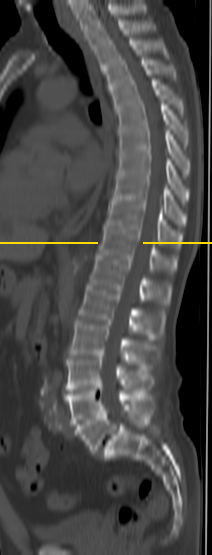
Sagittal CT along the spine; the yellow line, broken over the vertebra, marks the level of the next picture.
The slice is at T11.
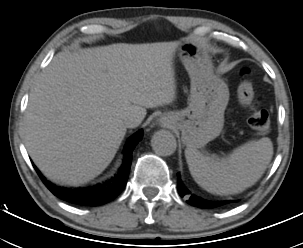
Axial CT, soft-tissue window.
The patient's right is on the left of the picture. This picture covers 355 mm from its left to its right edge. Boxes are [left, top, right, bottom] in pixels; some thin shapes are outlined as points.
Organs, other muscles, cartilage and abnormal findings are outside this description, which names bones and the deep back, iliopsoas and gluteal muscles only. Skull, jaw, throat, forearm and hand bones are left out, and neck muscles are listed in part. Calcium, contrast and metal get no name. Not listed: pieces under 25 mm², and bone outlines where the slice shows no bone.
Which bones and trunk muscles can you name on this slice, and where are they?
[{"structure": "part of T10", "location": "[146, 203, 153, 223]"}, {"structure": "T11 vertebra", "location": "[130, 155, 169, 205]"}, {"structure": "left 7th rib", "location": "[263, 63, 274, 77]"}, {"structure": "left 8th rib", "location": "[279, 106, 284, 123]"}, {"structure": "left 9th rib", "location": "[268, 155, 280, 177]"}, {"structure": "left 10th rib", "location": "[215, 205, 247, 217]"}, {"structure": "left 11th rib", "location": "[170, 185, 181, 203]"}, {"structure": "right 7th rib", "location": "[41, 49, 52, 67]"}, {"structure": "right 8th rib", "location": "[21, 94, 27, 111]"}, {"structure": "right 9th rib", "location": "[20, 144, 32, 169]"}, {"structure": "right 10th rib", "location": "[59, 203, 88, 214]"}, {"structure": "right 11th rib", "location": "[120, 182, 132, 199]"}, {"structure": "left deep back muscles", "location": "[155, 207, 206, 228]"}, {"structure": "right deep back muscles", "location": "[93, 205, 144, 227]"}]